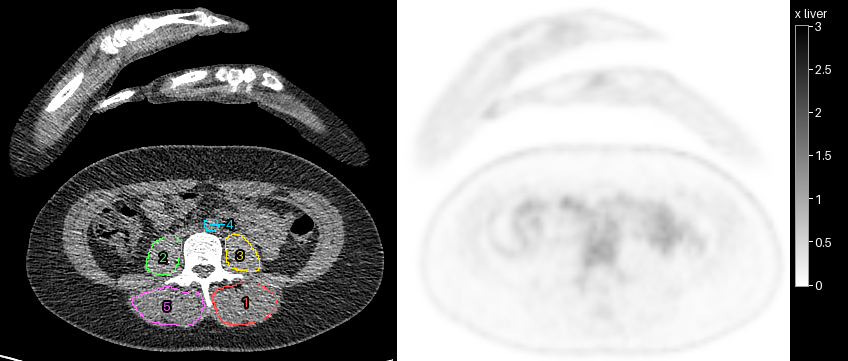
PET/CT with FDG, transverse slice; CT on the left, PET in inverted gray scale on the right.
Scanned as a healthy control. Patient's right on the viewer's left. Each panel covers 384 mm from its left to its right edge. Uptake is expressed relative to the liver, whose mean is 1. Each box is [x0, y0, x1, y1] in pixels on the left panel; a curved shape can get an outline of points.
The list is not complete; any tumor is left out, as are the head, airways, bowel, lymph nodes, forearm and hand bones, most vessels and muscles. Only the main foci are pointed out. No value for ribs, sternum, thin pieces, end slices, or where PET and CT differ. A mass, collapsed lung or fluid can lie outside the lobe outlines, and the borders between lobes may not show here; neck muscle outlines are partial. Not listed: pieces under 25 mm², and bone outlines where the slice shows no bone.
The slice passes through the abdomen.
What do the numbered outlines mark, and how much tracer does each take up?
1: left paraspinal muscles, about 0.1 x liver
2: right psoas muscle, about 0.2 x liver
3: left psoas muscle, about 0.2 x liver
4: aorta
5: right paraspinal muscles, about 0.2 x liver
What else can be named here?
Vertebra: outline 202,232 218,238 221,268 229,274 241,275 209,280 208,305 198,280 191,280 188,285 166,282 178,277 185,268 185,241; about 0.8 x liver